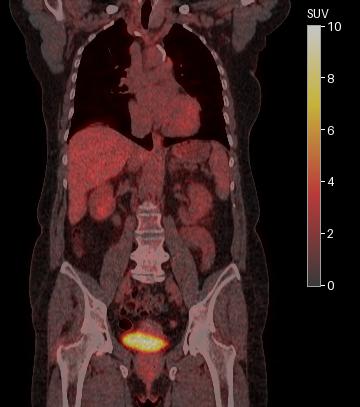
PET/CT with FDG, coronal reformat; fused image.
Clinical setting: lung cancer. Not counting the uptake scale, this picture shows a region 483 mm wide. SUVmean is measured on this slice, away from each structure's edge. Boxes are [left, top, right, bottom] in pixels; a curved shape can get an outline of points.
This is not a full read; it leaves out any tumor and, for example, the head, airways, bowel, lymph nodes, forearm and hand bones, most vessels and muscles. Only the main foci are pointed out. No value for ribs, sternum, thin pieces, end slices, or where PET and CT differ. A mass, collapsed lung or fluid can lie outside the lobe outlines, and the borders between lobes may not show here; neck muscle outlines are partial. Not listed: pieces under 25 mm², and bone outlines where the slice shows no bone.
The plane lies in the middle of the trunk.
[{"structure": "left adrenal gland", "location": "[168, 158, 179, 172]"}, {"structure": "right adrenal gland", "location": "[127, 167, 130, 172]"}, {"structure": "urinary bladder", "location": "[123, 330, 165, 350]", "uptake": "peak SUV 9.5 in this picture"}, {"structure": "left kidney", "location": "[187, 182, 212, 218]", "uptake": "SUVmean 2.0, below the liver"}, {"structure": "right kidney", "location": "[88, 184, 115, 220]", "uptake": "SUVmean 2.5, similar to the liver"}, {"structure": "liver", "location": "[67, 126, 135, 224] and [140, 148, 146, 162]", "uptake": "SUVmean 2.5"}, {"structure": "left lower lobe", "location": "[189, 118, 228, 147] and [164, 139, 187, 145]", "uptake": "SUVmean 0.3, well below the liver"}, {"structure": "right lower lobe", "location": "[68, 98, 151, 149]", "uptake": "SUVmean 0.6, well below the liver"}, {"structure": "right middle lobe", "location": "[74, 83, 129, 104]", "uptake": "SUVmean 0.5, well below the liver"}, {"structure": "left upper lobe", "location": "[164, 24, 223, 121]", "uptake": "SUVmean 0.5, well below the liver"}, {"structure": "right upper lobe", "location": "[76, 19, 132, 85]", "uptake": "SUVmean 0.4, well below the liver"}, {"structure": "pancreas", "location": "[188, 165, 193, 170]"}, {"structure": "spleen", "location": "[208, 141, 228, 200]", "uptake": "SUVmean 1.7, below the liver"}, {"structure": "stomach", "location": "[171, 141, 209, 162]", "uptake": "SUVmean 1.8, below the liver"}, {"structure": "left thyroid lobe", "location": "[151, 2, 162, 27]", "uptake": "SUVmean 1.1, below the liver"}, {"structure": "right thyroid lobe", "location": "[133, 2, 139, 18] and [149, 15, 150, 27]"}, {"structure": "myocardium", "location": "outline 179,96 188,96 197,103 200,109 200,125 193,134 170,136 163,130 166,124 173,129 185,129 190,125 192,119 192,109 189,103 185,100 179,100 177,98", "uptake": "SUVmean 1.9, below the liver"}, {"structure": "left atrium", "location": "[138, 86, 175, 123]", "uptake": "SUVmean 1.8, below the liver"}, {"structure": "right atrium", "location": "[130, 103, 148, 125]", "uptake": "SUVmean 1.8, below the liver"}, {"structure": "left ventricle", "location": "[168, 99, 191, 128]", "uptake": "SUVmean 2.2, similar to the liver"}, {"structure": "aorta", "location": "[147, 144, 162, 194] and [147, 49, 162, 65]", "uptake": "SUVmean 1.9, below the liver"}, {"structure": "left iliac vein", "location": "[166, 276, 181, 303]", "uptake": "SUVmean 1.4, below the liver"}, {"structure": "right iliac vein", "location": "[116, 274, 129, 301]", "uptake": "SUVmean 1.5, below the liver"}, {"structure": "inferior vena cava", "location": "[128, 144, 141, 170] and [131, 120, 151, 138]", "uptake": "SUVmean 1.6, below the liver"}, {"structure": "pulmonary artery", "location": "[136, 64, 169, 83]", "uptake": "SUVmean 1.5, below the liver"}, {"structure": "left gluteus medius", "location": "[226, 279, 244, 338]", "uptake": "SUVmean 0.8"}, {"structure": "right gluteus medius", "location": "[47, 274, 71, 348]", "uptake": "SUVmean 0.8"}, {"structure": "left gluteus minimus", "location": "[213, 293, 228, 340]", "uptake": "SUVmean 0.8"}, {"structure": "right gluteus minimus", "location": "outline 74,289 80,291 83,296 85,312 77,333 63,342 62,339 68,333 74,318", "uptake": "SUVmean 0.8"}, {"structure": "left iliopsoas", "location": "outline 166,216 172,219 179,239 192,259 197,288 201,288 208,274 219,272 210,290 200,301 193,305 186,303 169,262 170,253 166,245 166,227 164,226", "uptake": "SUVmean 0.8"}, {"structure": "right iliopsoas", "location": "outline 129,216 132,219 133,226 132,245 128,253 128,260 110,299 102,301 88,290 78,270 85,272 98,281 100,280 105,255 108,249 119,239 124,223", "uptake": "SUVmean 0.8"}, {"structure": "left ilium and acetabulum", "location": "outline 230,263 235,264 239,277 227,280 214,296 214,301 212,302 212,325 214,326 214,331 198,331 190,341 195,353 184,353 183,343 189,323 189,309 197,302 200,302 208,291 213,288 221,272", "uptake": "SUVmean 1.0"}, {"structure": "left inferior pubic (ischiopubic) ramus and ischium", "location": "[168, 366, 176, 380]"}, {"structure": "right ilium and acetabulum", "location": "outline 64,261 71,264 71,267 87,290 104,304 105,323 111,343 111,352 100,352 98,350 102,346 102,339 97,333 83,331 86,300 78,283 67,273 60,271 61,264", "uptake": "SUVmean 1.1"}, {"structure": "right inferior pubic (ischiopubic) ramus and ischium", "location": "[119, 366, 127, 376]"}, {"structure": "sacrum", "location": "[133, 274, 162, 282]"}, {"structure": "left clavicle", "location": "[179, 6, 187, 14]"}, {"structure": "right clavicle", "location": "[106, 6, 116, 14]"}, {"structure": "left femur", "location": "[189, 328, 234, 406]", "uptake": "SUVmean 0.9"}, {"structure": "right femur", "location": "[57, 330, 103, 406]", "uptake": "SUVmean 0.9"}, {"structure": "left humerus", "location": "[241, 0, 253, 5]"}, {"structure": "right humerus", "location": "[44, 0, 63, 20]", "uptake": "SUVmean 0.8"}, {"structure": "vertebrae (parts of four levels)", "location": "[139, 201, 155, 209] and [135, 214, 163, 232] and [131, 236, 167, 254] and [131, 255, 167, 275]", "uptake": "SUVmean 1.4"}, {"structure": "right ribs", "location": "[103, 21, 113, 29] and [88, 34, 94, 40] and [78, 47, 83, 53] and [74, 60, 79, 67] and [72, 73, 76, 82] and [70, 88, 74, 98] and [68, 109, 73, 119] and [64, 129, 67, 140] and [63, 154, 66, 162] and [63, 178, 66, 187]"}, {"structure": "left ribs", "location": "[182, 24, 191, 31] and [199, 38, 205, 44] and [212, 51, 216, 57] and [217, 66, 222, 74] and [221, 81, 226, 89] and [223, 96, 228, 106] and [224, 113, 228, 123] and [227, 135, 231, 145] and [229, 158, 232, 164] and [230, 182, 233, 188]"}]